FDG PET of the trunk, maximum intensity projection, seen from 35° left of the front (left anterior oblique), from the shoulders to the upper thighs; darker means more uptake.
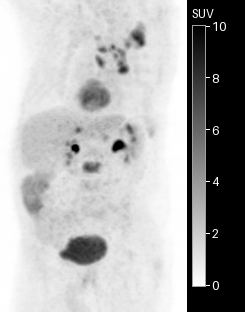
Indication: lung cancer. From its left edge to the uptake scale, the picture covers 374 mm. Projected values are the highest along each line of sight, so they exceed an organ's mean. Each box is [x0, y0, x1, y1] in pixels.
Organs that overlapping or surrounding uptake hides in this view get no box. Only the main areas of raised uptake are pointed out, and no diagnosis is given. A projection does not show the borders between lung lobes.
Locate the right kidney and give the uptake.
At [51, 118, 90, 174]; peak above SUV 10, the top of the scale.
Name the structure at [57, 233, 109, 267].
Urinary bladder, peak SUV 8.4 in this picture.
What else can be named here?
Heart: [59, 67, 115, 117]; peak SUV 7.1 in this picture
Spleen: [127, 113, 156, 147]; projected value about SUV 1.5
Liver: [17, 107, 101, 173]; projected value about SUV 2.2
Left kidney: [109, 121, 146, 176]; peak above SUV 10, the top of the scale
Increased uptake in the chest, left of the midline covers [97, 22, 147, 75] (peak SUV 8.7 in this picture). A focus of increased uptake lies over the spine, at [81, 161, 102, 173]; peak SUV 7.5 in this picture.
Further areas of uptake project over the abdomen or pelvis at [24, 196, 43, 213] and [36, 179, 48, 191]; highest among them: peak SUV 5.2 in this picture.